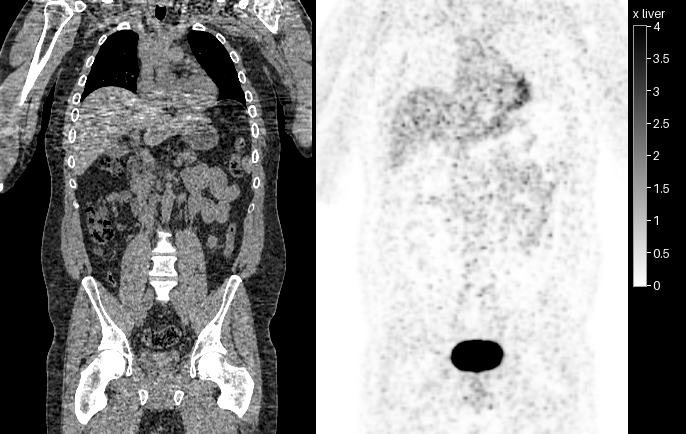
PET/CT with FDG, coronal view; CT on the left, PET in inverted gray scale on the right.
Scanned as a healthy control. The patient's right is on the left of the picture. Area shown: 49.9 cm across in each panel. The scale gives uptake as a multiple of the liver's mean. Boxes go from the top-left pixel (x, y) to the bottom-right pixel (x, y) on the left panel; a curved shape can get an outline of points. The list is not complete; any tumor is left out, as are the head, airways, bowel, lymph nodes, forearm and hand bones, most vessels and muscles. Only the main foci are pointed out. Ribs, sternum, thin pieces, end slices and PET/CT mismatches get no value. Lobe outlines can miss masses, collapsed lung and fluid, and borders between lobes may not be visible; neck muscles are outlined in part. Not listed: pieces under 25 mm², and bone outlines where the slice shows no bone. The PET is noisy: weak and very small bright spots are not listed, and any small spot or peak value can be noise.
The plane lies in the middle of the trunk.
Anatomy and uptake:
- Bladder: (141, 350) to (178, 366); peak above the display maximum of 4 x liver
- Gallbladder: (103, 145) to (127, 157); about 0.1 x liver
- Liver: (74, 88) to (207, 175); mean uptake on this slice 1.0 times the whole liver's mean
- Lower lobe of the right lung: (80, 97) to (85, 100)
- Middle lobe of the right lung: (82, 67) to (137, 96); about 0.3 x liver
- Upper lobe of the left lung: (187, 32) to (244, 103); about 0.2 x liver
- Upper lobe of the right lung: (91, 32) to (137, 69); about 0.2 x liver
- Pancreas: (133, 166) to (154, 200) and (180, 151) to (196, 165); about 0.6 x liver
- Spleen: (243, 158) to (251, 172)
- Stomach with its contents: (182, 123) to (218, 151); about 0.3 x liver
- Right lobe of the thyroid: (149, 6) to (153, 14) and (148, 0) to (153, 2)
- Heart muscle: outline (194, 73) (208, 76) (211, 79) (217, 89) (215, 99) (204, 109) (196, 112) (181, 112) (173, 107) (172, 98) (180, 106) (192, 107) (199, 106) (207, 97) (209, 91) (207, 85) (198, 78) (188, 78); about 1.6 x liver
- Left atrium: (169, 78) to (184, 94)
- Right atrium: (139, 73) to (165, 105); about 0.9 x liver
- Left ventricle: (173, 79) to (208, 106); about 1.2 x liver
- Aorta: (149, 37) to (172, 80) and (161, 189) to (173, 226); about 0.8 x liver
- Left iliac vein: outline (172, 289) (176, 290) (184, 306) (185, 313) (189, 318) (187, 323) (183, 323) (180, 314) (171, 301) (169, 293); about 0.5 x liver
- Right iliac vein: (135, 287) to (152, 326); about 0.6 x liver
- IVC: (145, 201) to (153, 229) and (152, 107) to (162, 112)
- Portal or splenic vein: (140, 151) to (154, 168) and (174, 158) to (181, 168) and (131, 133) to (137, 141); about 0.5 x liver
- Pulmonary artery: (167, 45) to (182, 62); about 0.8 x liver
- Left gluteus medius: (230, 286) to (252, 361); about 0.2 x liver
- Right gluteus medius: (65, 287) to (88, 367); about 0.3 x liver
- Left gluteus minimus: (220, 314) to (239, 363); about 0.2 x liver
- Right gluteus minimus: (82, 305) to (101, 358); about 0.3 x liver
- Left iliopsoas muscle: (177, 229) to (225, 329); about 0.2 x liver
- Right iliopsoas muscle: (96, 233) to (148, 330); about 0.2 x liver
- Left iliac bone and acetabulum: outline (232, 274) (239, 277) (241, 281) (237, 284) (219, 327) (218, 341) (225, 352) (222, 357) (208, 355) (202, 358) (199, 363) (197, 361) (194, 365) (196, 374) (191, 377) (191, 355) (197, 342) (197, 337) (202, 328) (219, 310) (226, 284); about 0.3 x liver
- Left ischiopubic ramus: (173, 389) to (182, 405)
- Right iliac bone and acetabulum: outline (87, 276) (92, 277) (95, 282) (100, 303) (107, 314) (123, 331) (131, 358) (130, 374) (127, 374) (127, 365) (122, 363) (119, 357) (115, 354) (101, 354) (101, 350) (98, 349) (103, 336) (102, 324) (96, 308) (82, 285) (82, 280); about 0.3 x liver
- Right ischiopubic ramus: (139, 389) to (147, 404)
- Left clavicle: (217, 0) to (224, 2)
- Right clavicle: (102, 0) to (112, 3)
- Left femur: (198, 353) to (252, 417); about 0.2 x liver
- Right femur: (74, 350) to (124, 424); about 0.2 x liver
- Left humerus: (253, 0) to (281, 33); about 0.2 x liver
- Right humerus: outline (49, 0) (65, 0) (72, 10) (72, 15) (59, 31) (47, 61) (19, 106) (29, 67) (43, 31) (44, 7) and (0, 183) to (1, 190); about 0.3 x liver
- Left scapula: (239, 0) to (247, 8)
- Right scapula: (74, 0) to (84, 11); about 0.3 x liver
- Vertebrae (parts of three levels): (154, 232) to (174, 251) and (149, 257) to (176, 275) and (150, 282) to (176, 300); about 0.2 x liver
- Right ribs: (117, 22) to (128, 28) and (98, 35) to (105, 44) and (86, 56) to (93, 65) and (79, 75) to (85, 84) and (72, 92) to (79, 103) and (71, 108) to (78, 121) and (68, 129) to (75, 141) and (68, 155) to (73, 168) and (69, 179) to (75, 187) and (73, 201) to (78, 206)
- Left ribs: (193, 23) to (204, 28) and (216, 34) to (224, 42) and (230, 51) to (237, 62) and (238, 72) to (245, 83) and (244, 91) to (251, 100) and (249, 106) to (255, 116) and (251, 123) to (257, 137) and (252, 150) to (257, 162) and (253, 177) to (259, 187) and (247, 204) to (253, 212)
On PET there is increased uptake at (133, 339) to (187, 373), in or next to the bladder (peak above the display maximum of 4 x liver). The bladder's area of uptake on PET is larger than its outline on the CT.